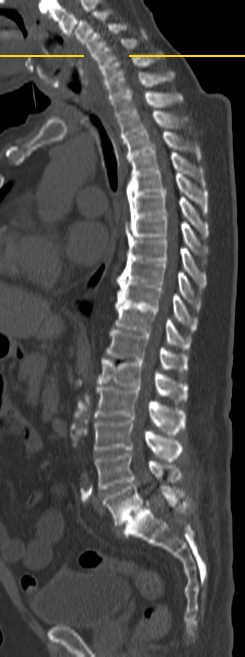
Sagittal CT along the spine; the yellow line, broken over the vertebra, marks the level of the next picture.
The slice is at C5.
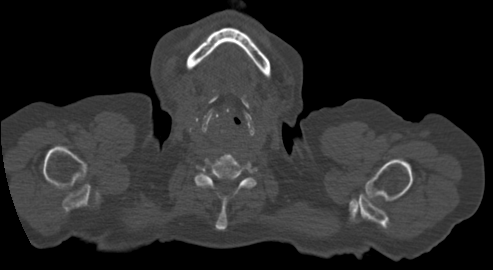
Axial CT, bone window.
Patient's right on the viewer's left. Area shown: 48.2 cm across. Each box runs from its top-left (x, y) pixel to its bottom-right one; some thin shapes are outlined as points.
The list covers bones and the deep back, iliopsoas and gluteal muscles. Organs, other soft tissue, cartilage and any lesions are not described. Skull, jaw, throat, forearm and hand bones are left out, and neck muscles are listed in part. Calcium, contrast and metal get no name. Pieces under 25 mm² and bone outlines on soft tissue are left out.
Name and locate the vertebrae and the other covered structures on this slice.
The part of C4 is at (221, 155) to (231, 157). C5: (204, 158) to (256, 178) and (197, 165) to (205, 170). Part of C6: (215, 198) to (227, 229) and (195, 173) to (213, 184) and (238, 178) to (256, 187). Left clavicle: (349, 199) to (358, 219). Right clavicle: (95, 192) to (99, 200). Left humerus: (365, 158) to (412, 201). Right humerus: (43, 145) to (87, 190). The left scapula is at (358, 193) to (389, 228). Right scapula: (62, 183) to (90, 211). Left paraspinal muscles (part): (232, 190) to (257, 218). Right paraspinal muscles (part): (184, 188) to (213, 212).